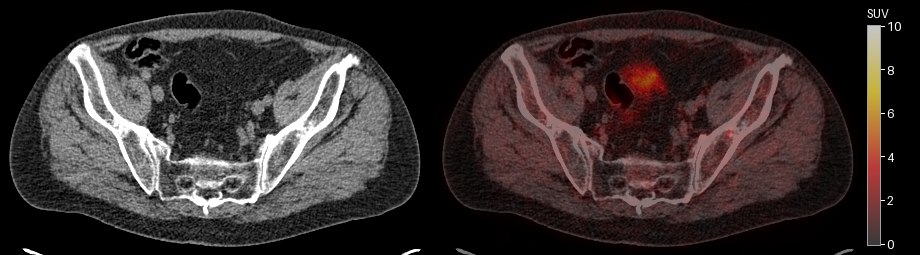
18F-FDG PET/CT, axial slice; left: CT; right: fused PET/CT.
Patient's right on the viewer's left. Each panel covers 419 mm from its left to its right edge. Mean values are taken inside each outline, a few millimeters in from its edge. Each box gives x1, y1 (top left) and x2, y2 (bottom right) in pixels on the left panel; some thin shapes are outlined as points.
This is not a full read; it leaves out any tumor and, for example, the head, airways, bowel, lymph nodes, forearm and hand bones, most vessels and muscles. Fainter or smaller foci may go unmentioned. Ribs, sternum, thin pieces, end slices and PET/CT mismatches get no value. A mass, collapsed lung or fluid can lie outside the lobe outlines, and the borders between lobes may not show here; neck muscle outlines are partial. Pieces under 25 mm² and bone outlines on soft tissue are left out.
Pelvis.
Outlined structures:
- Left iliac artery: x1=263 y1=94 x2=271 y2=104
- Right iliac artery: x1=141 y1=70 x2=149 y2=80
- Left iliac vein: x1=252 y1=99 x2=265 y2=115
- Right iliac vein: x1=152 y1=85 x2=163 y2=101
- Left deep back muscles: x1=220 y1=204 x2=239 y2=215
- Right deep back muscles: x1=167 y1=199 x2=200 y2=215; SUVmean 0.7
- Left gluteus maximus: x1=257 y1=167 x2=373 y2=218; SUVmean 0.7
- Right gluteus maximus: x1=50 y1=161 x2=156 y2=215; SUVmean 0.6
- Left gluteus medius: x1=301 y1=87 x2=386 y2=167; SUVmean 0.9
- Right gluteus medius: x1=41 y1=87 x2=122 y2=167; SUVmean 0.9
- Left gluteus minimus: outline 352,73 362,74 368,86 350,116 322,140 307,143 340,109 347,77; SUVmean 0.8
- Right gluteus minimus: outline 67,68 71,68 76,76 86,109 111,133 112,141 104,140 84,126 70,109 63,89; SUVmean 0.8
- Left iliopsoas: x1=272 y1=54 x2=337 y2=123; SUVmean 0.7
- Right iliopsoas: x1=98 y1=61 x2=148 y2=121; SUVmean 0.8
- Left ilium: outline 349,54 357,61 346,68 333,118 306,141 276,186 263,192 263,161 270,136 276,136 311,106 324,73; SUVmean 1.1
- Right ilium: outline 81,44 89,48 92,60 96,62 111,106 124,119 146,131 146,149 153,159 156,176 153,190 149,192 143,189 130,170 115,134 84,103 83,82 69,60 70,51; SUVmean 0.9
- Sacrum: x1=147 y1=134 x2=268 y2=213; SUVmean 0.7
Further areas of uptake in the abdomen or pelvis: x1=199 y1=72 x2=223 y2=88; peak SUV 5.4 in this picture.